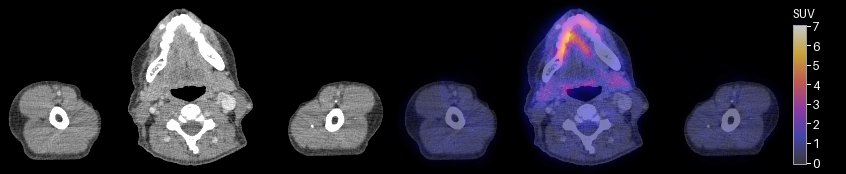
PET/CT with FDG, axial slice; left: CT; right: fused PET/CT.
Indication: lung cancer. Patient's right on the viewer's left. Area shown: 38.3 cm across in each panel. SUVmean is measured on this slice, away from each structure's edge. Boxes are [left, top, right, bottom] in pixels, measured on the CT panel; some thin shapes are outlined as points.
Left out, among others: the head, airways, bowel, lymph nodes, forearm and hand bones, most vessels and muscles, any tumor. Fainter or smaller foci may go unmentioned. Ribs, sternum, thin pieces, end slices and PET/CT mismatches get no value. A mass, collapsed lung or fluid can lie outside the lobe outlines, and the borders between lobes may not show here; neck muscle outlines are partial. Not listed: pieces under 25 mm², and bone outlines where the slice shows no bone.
Level of the middle cervical spine.
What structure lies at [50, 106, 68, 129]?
Right humerus, SUVmean about 0.6.
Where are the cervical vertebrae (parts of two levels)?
At [181, 105, 199, 118] and outline 209,119 212,120 214,126 201,133 195,140 194,144 197,147 195,153 177,130 167,127 167,123 174,120 184,133 194,136 203,129 204,122.
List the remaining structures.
Left humerus: [326, 108, 343, 131]; SUVmean about 0.5
A focus of increased uptake lies at the level of the middle of the neck, over 4 cm in front of the spine, at [159, 16, 200, 62]; peak SUV 5.2 in this picture. A focus of increased uptake lies at the level of the middle of the neck, right of the midline, in front of the spine, at [167, 86, 172, 92]; peak SUV 3.0 in this picture.